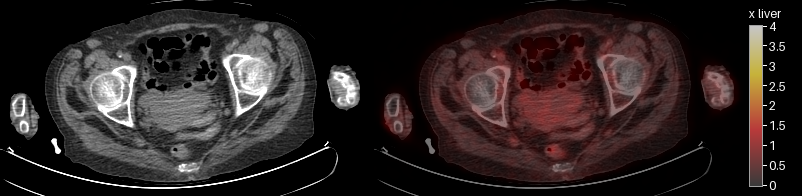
PET/CT with FDG, transverse slice; CT on the left, PET fused with CT on the right.
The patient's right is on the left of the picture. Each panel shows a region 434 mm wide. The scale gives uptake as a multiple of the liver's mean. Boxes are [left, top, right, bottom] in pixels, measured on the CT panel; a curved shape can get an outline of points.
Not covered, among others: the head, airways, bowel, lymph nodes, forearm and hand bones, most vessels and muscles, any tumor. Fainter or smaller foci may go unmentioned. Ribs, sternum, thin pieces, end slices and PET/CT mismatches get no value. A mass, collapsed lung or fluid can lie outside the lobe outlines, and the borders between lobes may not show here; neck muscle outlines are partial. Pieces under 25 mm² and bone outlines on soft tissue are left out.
The slice passes through the pelvis.
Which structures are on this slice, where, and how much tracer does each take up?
Left external iliac or femoral artery: [232, 40, 238, 46]. Right external iliac or femoral artery at [117, 51, 122, 57]. Left external iliac or femoral vein at [225, 44, 232, 52]. Right external iliac or femoral vein: [122, 53, 130, 62]. Left gluteus maximus outline 300,89 302,98 299,107 282,130 230,159 211,162 218,147 267,121: mean uptake 0.3 times the liver's. The right gluteus maximus is at outline 67,117 85,123 122,145 156,153 170,165 170,169 165,172 139,167 89,149 73,132, mean uptake 0.3 times the liver's. Left gluteus medius [281, 50, 300, 100]: mean uptake 0.2 times the liver's. The right gluteus medius is at [58, 72, 80, 115], mean uptake 0.3 times the liver's. The left gluteus minimus is at [272, 47, 287, 90]. Right gluteus minimus at outline 77,72 79,73 81,91 94,110 81,103 74,94 73,82. The left iliopsoas is at [237, 34, 262, 53], mean uptake 0.3 times the liver's. Right iliopsoas at [93, 50, 117, 67]. The left hip bone around the acetabulum is at [223, 54, 266, 115], mean uptake 0.4 times the liver's. Right hip bone around the acetabulum [98, 66, 135, 126]: mean uptake 0.4 times the liver's. The coccyx or lowest sacrum is at [178, 163, 198, 171]. Left femur, [238, 58, 271, 91], mean uptake 0.1 times the liver's. Right femur, [90, 72, 123, 107], mean uptake 0.2 times the liver's.